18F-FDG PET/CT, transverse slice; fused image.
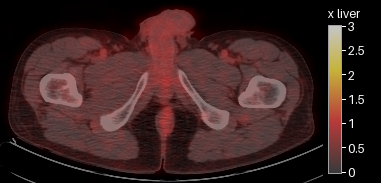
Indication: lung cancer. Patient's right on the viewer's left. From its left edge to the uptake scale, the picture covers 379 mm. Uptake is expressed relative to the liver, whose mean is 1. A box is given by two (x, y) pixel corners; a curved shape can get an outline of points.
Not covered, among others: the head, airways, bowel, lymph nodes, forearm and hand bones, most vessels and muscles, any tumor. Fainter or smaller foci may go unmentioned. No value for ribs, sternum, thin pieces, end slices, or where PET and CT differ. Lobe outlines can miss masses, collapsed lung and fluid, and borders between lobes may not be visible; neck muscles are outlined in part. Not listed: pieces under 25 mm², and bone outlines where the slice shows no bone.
The slice passes through the pelvis.
[{"structure": "left gluteus maximus", "location": "(190, 117)-(281, 161)", "uptake": "mean uptake 0.2 times the liver's"}, {"structure": "right gluteus maximus", "location": "(40, 110)-(136, 157)", "uptake": "mean uptake 0.3 times the liver's"}, {"structure": "left iliopsoas", "location": "(242, 66)-(254, 76)"}, {"structure": "right iliopsoas", "location": "(72, 67)-(80, 75)"}, {"structure": "left inferior pubic (ischiopubic) ramus and ischium", "location": "outline (177, 70) (184, 73) (206, 103) (228, 112) (228, 121) (221, 129) (214, 129) (204, 121) (198, 107) (178, 79)", "uptake": "mean uptake 0.3 times the liver's"}, {"structure": "right inferior pubic (ischiopubic) ramus and ischium", "location": "outline (146, 72) (147, 81) (125, 122) (112, 131) (105, 130) (100, 124) (101, 116) (124, 105)", "uptake": "mean uptake 0.3 times the liver's"}, {"structure": "left femur", "location": "(239, 75)-(286, 108)", "uptake": "mean uptake 0.3 times the liver's"}, {"structure": "right femur", "location": "(39, 73)-(81, 106)", "uptake": "mean uptake 0.4 times the liver's"}]